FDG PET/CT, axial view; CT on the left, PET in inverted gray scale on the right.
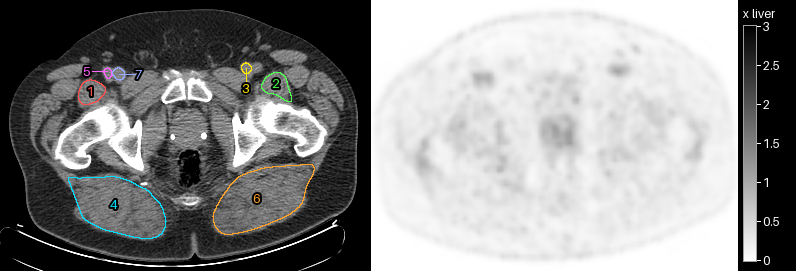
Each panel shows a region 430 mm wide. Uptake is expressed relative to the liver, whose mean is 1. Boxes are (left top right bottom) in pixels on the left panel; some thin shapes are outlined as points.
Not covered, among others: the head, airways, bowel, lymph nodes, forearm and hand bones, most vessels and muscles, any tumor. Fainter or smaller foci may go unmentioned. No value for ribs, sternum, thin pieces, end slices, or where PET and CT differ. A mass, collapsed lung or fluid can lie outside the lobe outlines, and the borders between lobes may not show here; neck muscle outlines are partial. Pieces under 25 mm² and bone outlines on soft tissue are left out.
The slice passes through the pelvis.
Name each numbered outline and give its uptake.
1: right iliopsoas, mean uptake 0.3 times the liver's
2: left iliopsoas, mean uptake 0.2 times the liver's
3: left femoral vein
4: right gluteus maximus, mean uptake 0.3 times the liver's
5: right femoral artery
6: left gluteus maximus, mean uptake 0.3 times the liver's
7: right femoral vein
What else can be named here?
Left femoral artery: (252 63 261 71)
Left acetabulum and ischium: (232 114 265 166); mean uptake 0.4 times the liver's
Left pubic bone: (187 78 211 101); mean uptake 0.6 times the liver's
Right acetabulum and ischium: (109 120 143 170); mean uptake 0.5 times the liver's
Right pubic bone: (161 71 184 103); mean uptake 0.5 times the liver's
Coccyx or lowest sacrum: (175 197 199 205)
Left femur: (246 98 325 156); mean uptake 0.3 times the liver's
Right femur: (55 102 128 169); mean uptake 0.4 times the liver's